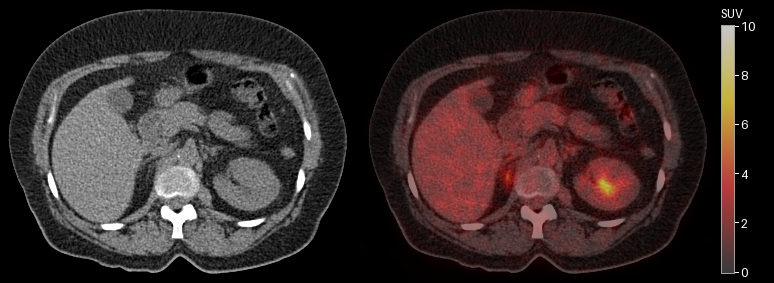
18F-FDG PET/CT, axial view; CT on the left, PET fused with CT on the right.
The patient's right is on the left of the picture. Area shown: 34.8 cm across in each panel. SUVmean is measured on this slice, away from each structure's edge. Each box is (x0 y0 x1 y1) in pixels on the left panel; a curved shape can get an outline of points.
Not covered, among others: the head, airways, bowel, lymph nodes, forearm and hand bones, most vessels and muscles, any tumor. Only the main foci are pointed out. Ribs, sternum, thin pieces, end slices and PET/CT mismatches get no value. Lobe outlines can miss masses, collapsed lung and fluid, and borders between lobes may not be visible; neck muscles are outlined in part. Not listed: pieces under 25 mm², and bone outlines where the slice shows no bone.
Abdominal level.
The left adrenal gland is at (207 146 222 155). Right adrenal gland: (141 156 154 164). Gallbladder (107 88 132 112): SUVmean 1.2. Left kidney (213 157 279 210): SUVmean 2.3. Liver (52 77 143 221): SUVmean 2.1. Pancreas (157 102 206 135): SUVmean 2.1. Stomach: (158 69 211 104). Aorta, (178 146 199 164), SUVmean 1.9. The inferior vena cava is at (152 142 171 155). Portal and splenic vein at (183 123 196 128). The left deep back muscles are at (184 217 246 253), SUVmean 0.8. Right deep back muscles, (106 220 169 252), SUVmean 0.7. The left psoas is at (200 186 209 202). Right psoas: (150 194 154 201). Vertebrae (parts of two levels): (184 205 196 218) and (161 206 166 216) and (166 210 188 238). Right ribs at (47 171 57 196) and (101 223 122 229). Left ribs: (304 120 309 138) and (298 168 303 188) and (238 219 263 225).
Increased uptake in or close to the left kidney lies at (235 174 256 196); peak SUV 7.5 in this picture.
There is also increased uptake at (146 173 149 180) (peak SUV 4.9 in this picture).